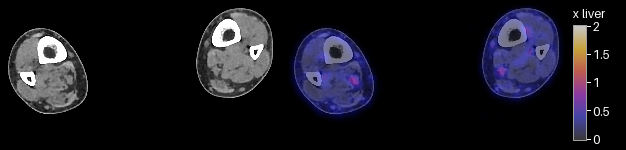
PET/CT with FDG, axial view; CT on the left, PET fused with CT on the right.
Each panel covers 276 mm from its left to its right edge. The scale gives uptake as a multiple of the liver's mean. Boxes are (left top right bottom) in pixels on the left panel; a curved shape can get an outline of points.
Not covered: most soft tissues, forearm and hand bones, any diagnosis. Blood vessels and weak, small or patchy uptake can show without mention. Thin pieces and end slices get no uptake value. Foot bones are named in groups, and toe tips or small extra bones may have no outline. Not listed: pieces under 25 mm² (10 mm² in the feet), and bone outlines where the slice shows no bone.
The slice passes through the lower legs.
| Structure | Location | Uptake |
|---|---|---|
| left fibula | (250 43 263 59) | - |
| right fibula | (20 71 35 85) | - |
| left tibia | (212 18 241 47) | mean uptake 0.1 times the liver's |
| right tibia | (36 35 66 64) | mean uptake 0.1 times the liver's |